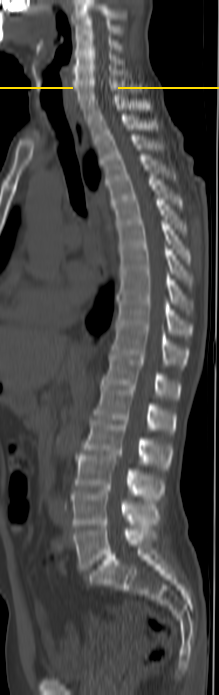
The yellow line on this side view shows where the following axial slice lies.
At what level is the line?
Level: C7.
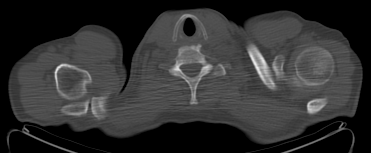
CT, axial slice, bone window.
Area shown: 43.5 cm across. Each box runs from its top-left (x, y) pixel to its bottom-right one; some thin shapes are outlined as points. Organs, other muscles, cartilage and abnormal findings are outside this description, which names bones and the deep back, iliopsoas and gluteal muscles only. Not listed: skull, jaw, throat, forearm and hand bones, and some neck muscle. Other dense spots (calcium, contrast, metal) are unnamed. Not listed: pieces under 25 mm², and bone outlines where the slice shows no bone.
Labeled structures:
C7: outline (193, 49) (216, 60) (210, 64) (212, 68) (196, 85) (196, 103) (190, 103) (191, 90) (183, 78) (159, 67) (178, 54)
Part of T1: (213, 64) to (225, 76)
Left clavicle: (249, 46) to (279, 91)
Right clavicle: (91, 97) to (105, 117)
Left humerus: (294, 46) to (333, 88)
Right humerus: (54, 63) to (90, 100)
Left scapula: outline (278, 57) (281, 57) (283, 61) (283, 75) (286, 78) (295, 76) (302, 87) (288, 83) (286, 80) (282, 80) (280, 83) (272, 69) (273, 63) and (307, 96) to (327, 113)
Right scapula: (62, 95) to (90, 115)
Left paraspinal muscles: (200, 79) to (221, 102)
Right paraspinal muscles: (162, 79) to (184, 101)